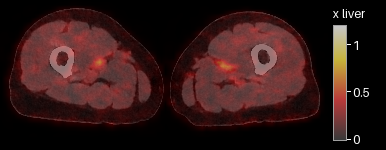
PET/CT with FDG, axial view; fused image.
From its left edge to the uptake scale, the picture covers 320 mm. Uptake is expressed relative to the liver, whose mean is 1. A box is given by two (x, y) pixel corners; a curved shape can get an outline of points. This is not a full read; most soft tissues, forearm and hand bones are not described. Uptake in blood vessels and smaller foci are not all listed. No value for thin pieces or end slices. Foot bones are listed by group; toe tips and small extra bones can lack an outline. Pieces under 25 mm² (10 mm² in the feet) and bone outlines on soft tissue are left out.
Thighs.
[{"structure": "left femur", "location": "(252, 42)-(277, 74)", "uptake": "mean uptake 0.1 times the liver's"}, {"structure": "right femur", "location": "(49, 45)-(74, 76)", "uptake": "mean uptake 0.2 times the liver's"}]